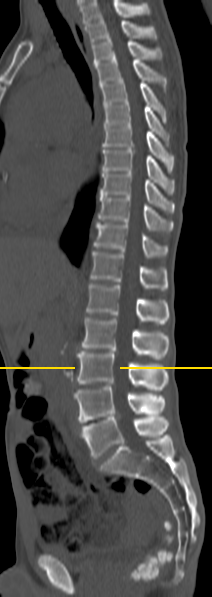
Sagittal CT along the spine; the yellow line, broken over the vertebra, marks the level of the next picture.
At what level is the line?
The line crosses the L3 vertebral body.
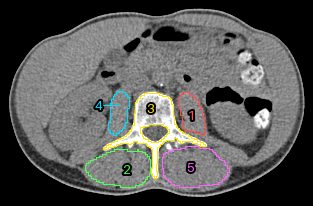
Transverse CT slice, soft-tissue window.
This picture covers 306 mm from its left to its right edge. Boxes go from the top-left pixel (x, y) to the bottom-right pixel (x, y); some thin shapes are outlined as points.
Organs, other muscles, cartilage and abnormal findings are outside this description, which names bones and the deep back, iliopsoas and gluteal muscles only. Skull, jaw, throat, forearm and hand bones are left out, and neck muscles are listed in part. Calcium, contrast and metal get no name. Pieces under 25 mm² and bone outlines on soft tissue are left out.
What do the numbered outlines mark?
1: left psoas
2: right deep back muscles
3: L3 vertebra
4: right psoas
5: left deep back muscles